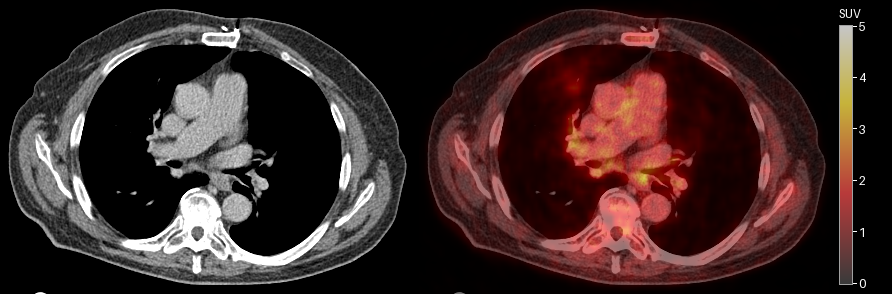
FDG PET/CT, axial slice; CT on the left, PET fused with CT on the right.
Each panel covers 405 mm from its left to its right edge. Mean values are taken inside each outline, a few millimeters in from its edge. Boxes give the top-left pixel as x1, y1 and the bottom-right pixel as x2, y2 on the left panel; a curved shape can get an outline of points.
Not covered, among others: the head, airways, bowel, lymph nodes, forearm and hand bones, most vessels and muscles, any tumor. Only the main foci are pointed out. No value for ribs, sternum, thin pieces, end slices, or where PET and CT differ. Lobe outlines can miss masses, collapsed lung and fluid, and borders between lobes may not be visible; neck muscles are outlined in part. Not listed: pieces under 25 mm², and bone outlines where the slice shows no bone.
The slice passes through the chest.
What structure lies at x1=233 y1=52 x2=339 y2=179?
Left upper lobe, SUVmean 0.5.
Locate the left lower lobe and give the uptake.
At x1=230 y1=174 x2=338 y2=254 and x1=234 y1=183 x2=250 y2=197; SUVmean 0.4.
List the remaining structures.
Right ribs: x1=103 y1=46 x2=141 y2=73 and x1=71 y1=115 x2=84 y2=146 and x1=74 y1=177 x2=92 y2=219 and outline 178,215 182,221 181,228 158,250 128,247 123,243 160,234
Sternum: x1=202 y1=30 x2=239 y2=47
Left ribs: x1=282 y1=52 x2=312 y2=76 and x1=331 y1=104 x2=344 y2=131 and x1=339 y1=154 x2=349 y2=190 and outline 219,222 237,246 260,257 275,257 289,251 320,226 327,225 312,247 289,262 257,263 235,260 231,256 215,234
Left scapula: outline 371,183 373,189 369,198 347,220 336,226 336,222 354,208 361,194
Left deep back muscles: x1=202 y1=254 x2=239 y2=273; SUVmean 1.0
Right upper lobe: x1=80 y1=46 x2=229 y2=171; SUVmean 0.6
Right deep back muscles: x1=154 y1=249 x2=190 y2=268; SUVmean 1.2
Aorta: x1=174 y1=83 x2=209 y2=116 and x1=222 y1=192 x2=252 y2=222; SUVmean 1.7
Vertebrae (parts of two levels): outline 191,189 196,190 186,194 183,201 193,206 216,207 219,214 213,223 212,234 224,246 227,256 219,257 209,248 194,250 187,245 172,253 163,250 166,243 183,230 182,197 and x1=200 y1=195 x2=215 y2=205 and x1=193 y1=255 x2=199 y2=271; SUVmean 1.5
Right scapula: outline 38,136 47,146 51,165 71,197 60,189 53,172 38,155 36,149
Pulmonary artery: x1=160 y1=75 x2=244 y2=156 and x1=257 y1=178 x2=267 y2=190; SUVmean 1.9
Right lower lobe: x1=80 y1=160 x2=205 y2=237; SUVmean 0.5